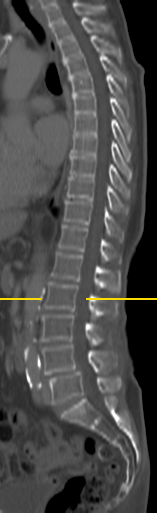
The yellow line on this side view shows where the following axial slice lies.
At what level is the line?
The line runs through the body of L2.
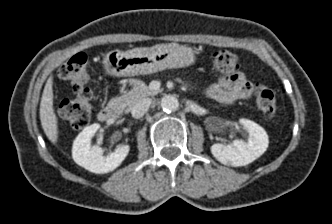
CT, axial slice, soft-tissue window.
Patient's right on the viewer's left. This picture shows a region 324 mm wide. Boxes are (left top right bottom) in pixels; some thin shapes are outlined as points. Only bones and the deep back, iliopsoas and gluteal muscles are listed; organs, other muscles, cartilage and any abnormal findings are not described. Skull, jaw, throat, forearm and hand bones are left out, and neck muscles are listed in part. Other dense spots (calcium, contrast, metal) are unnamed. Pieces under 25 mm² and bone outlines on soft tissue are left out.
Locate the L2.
Outline 164,117 181,120 186,131 187,152 209,161 194,159 190,164 179,161 173,168 173,175 166,164 148,162 139,167 153,158 151,126.
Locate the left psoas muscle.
At (190 125 201 152).
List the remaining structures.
Left rib 11: (295 123 297 133)
Left paraspinal muscles: (178 163 240 196)
Left rib 10: (284 79 290 92)
Right paraspinal muscles: (107 169 169 199)
Right rib 11: (39 136 43 145)
Right psoas muscle: (136 129 147 156)